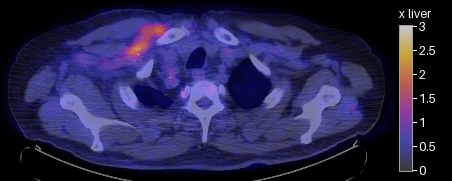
PET/CT with FDG, axial view; fused image.
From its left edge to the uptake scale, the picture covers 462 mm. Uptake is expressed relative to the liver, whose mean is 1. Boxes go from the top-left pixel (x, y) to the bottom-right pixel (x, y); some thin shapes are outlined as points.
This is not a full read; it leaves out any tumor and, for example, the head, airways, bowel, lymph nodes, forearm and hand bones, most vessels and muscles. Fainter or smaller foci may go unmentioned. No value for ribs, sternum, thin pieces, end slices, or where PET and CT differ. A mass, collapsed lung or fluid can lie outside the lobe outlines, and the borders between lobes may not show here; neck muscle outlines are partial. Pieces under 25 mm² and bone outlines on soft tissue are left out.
Lower neck and top of the chest.
Upper lobe of the left lung (229, 59) to (269, 107): about 0.4 x liver. The upper lobe of the right lung is at (136, 86) to (169, 107). The left lobe of the thyroid is at (199, 40) to (217, 56). Right lobe of the thyroid at (178, 41) to (198, 57). Left paraspinal muscles (210, 113) to (235, 139): about 0.4 x liver. Right paraspinal muscles (173, 114) to (200, 139): about 0.4 x liver. The left clavicle is at (216, 28) to (238, 44). The right clavicle is at (157, 28) to (185, 44). Left scapula, (300, 86) to (340, 142), about 0.4 x liver. The right scapula is at outline (67, 92) (76, 95) (96, 116) (125, 122) (132, 127) (119, 123) (102, 127) (99, 132) (102, 149) (93, 149) (92, 133) (74, 111) (63, 108) (60, 104) (61, 97), about 0.4 x liver. Vertebra, outline (202, 81) (215, 86) (222, 106) (209, 118) (204, 141) (200, 119) (184, 107) (190, 99) (192, 87), about 0.7 x liver. Right ribs: (137, 60) to (152, 79) and (174, 86) to (189, 101) and (121, 87) to (137, 108). The left ribs are at (250, 55) to (269, 75) and (220, 86) to (230, 99) and (264, 88) to (282, 108).
Focal uptake in the lower neck or upper chest, right of the midline, next to the right clavicle, at (127, 25) to (164, 56): up to 2.2 x liver.